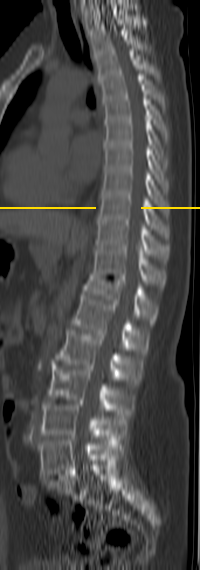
The yellow line on this side view shows where the following axial slice lies.
The slice is at T9.
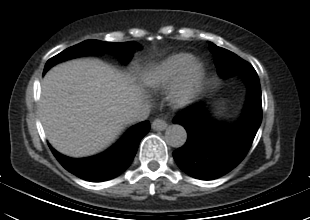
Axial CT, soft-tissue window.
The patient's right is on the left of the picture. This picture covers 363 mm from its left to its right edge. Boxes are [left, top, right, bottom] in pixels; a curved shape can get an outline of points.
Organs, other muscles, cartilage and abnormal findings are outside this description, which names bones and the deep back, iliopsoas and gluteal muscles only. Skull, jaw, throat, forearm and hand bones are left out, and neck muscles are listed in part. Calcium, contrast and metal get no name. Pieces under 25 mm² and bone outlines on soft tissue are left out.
The part of T8 is at [150, 184, 154, 194]. T9 vertebra: [128, 135, 178, 183]. The left deep back muscles are at [157, 179, 190, 194]. Right deep back muscles: [116, 179, 148, 195]. The right ribs are at [44, 45, 61, 59] and [34, 81, 39, 100] and [37, 122, 44, 142] and [76, 178, 122, 189]. Left ribs at [218, 38, 232, 48] and [251, 59, 262, 75] and [262, 92, 266, 111] and [251, 129, 261, 151] and [187, 178, 226, 186].